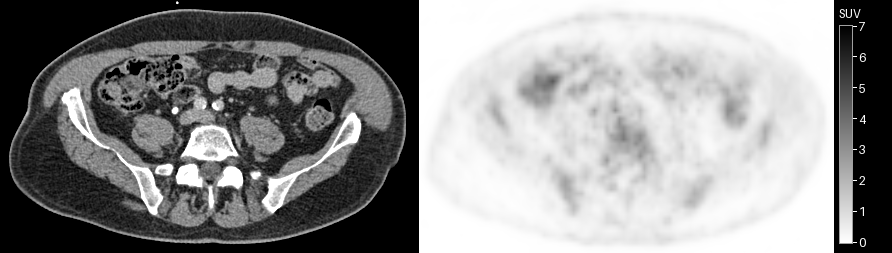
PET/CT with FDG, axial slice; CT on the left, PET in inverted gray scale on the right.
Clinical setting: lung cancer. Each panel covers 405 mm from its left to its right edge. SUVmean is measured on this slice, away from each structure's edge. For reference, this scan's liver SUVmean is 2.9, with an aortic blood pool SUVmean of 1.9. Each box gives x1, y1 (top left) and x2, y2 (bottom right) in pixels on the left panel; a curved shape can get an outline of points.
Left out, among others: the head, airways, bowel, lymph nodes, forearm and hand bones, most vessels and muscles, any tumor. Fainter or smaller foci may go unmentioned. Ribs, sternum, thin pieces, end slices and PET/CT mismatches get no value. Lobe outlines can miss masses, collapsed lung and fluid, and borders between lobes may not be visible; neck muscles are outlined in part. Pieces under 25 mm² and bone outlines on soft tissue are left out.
The slice passes through the pelvis.
| Structure | Location | Uptake |
|---|---|---|
| left common iliac artery | x1=212 y1=100 x2=224 y2=111 | - |
| right common iliac artery | x1=194 y1=97 x2=207 y2=110 | - |
| left common iliac vein | x1=195 y1=111 x2=216 y2=123 | - |
| right common iliac vein | x1=178 y1=109 x2=196 y2=125 | - |
| left deep back muscles | x1=218 y1=191 x2=260 y2=225 | SUVmean 0.5 |
| right deep back muscles | x1=163 y1=186 x2=205 y2=224 | SUVmean 0.5 |
| right gluteus maximus | x1=120 y1=200 x2=140 y2=210 | - |
| left gluteus medius | outline 343,146 350,146 351,151 341,170 301,196 288,199 289,189 298,178 313,171 | SUVmean 0.6 |
| right gluteus medius | outline 60,121 67,121 84,140 111,155 134,178 137,193 129,193 75,162 64,150 58,136 | SUVmean 0.6 |
| left psoas | x1=240 y1=117 x2=280 y2=153 | SUVmean 0.7 |
| left iliopsoas | x1=278 y1=154 x2=316 y2=174 | - |
| left iliacus | x1=325 y1=126 x2=337 y2=147 | - |
| right psoas | x1=134 y1=115 x2=173 y2=150 | SUVmean 0.9 |
| right iliacus | outline 94,126 104,134 127,144 140,158 140,162 129,160 116,148 101,140 95,133 | SUVmean 0.6 |
| left ilium | outline 349,112 354,112 361,124 357,139 338,148 313,170 297,177 285,192 279,207 271,213 261,202 268,194 268,181 301,171 319,160 331,147 | SUVmean 1.6 |
| right ilium | outline 72,88 79,89 91,131 129,163 151,172 154,185 162,195 156,214 149,211 141,197 140,186 131,169 113,151 100,147 75,125 68,104 61,99 64,92 | SUVmean 1.9 |
| sacrum | x1=155 y1=164 x2=173 y2=174 and x1=251 y1=172 x2=257 y2=177 and x1=178 y1=168 x2=185 y2=173 | - |
| vertebra | x1=183 y1=126 x2=236 y2=160 and x1=180 y1=171 x2=200 y2=185 and x1=218 y1=171 x2=237 y2=187 and x1=209 y1=188 x2=213 y2=205 | SUVmean 2.4 |